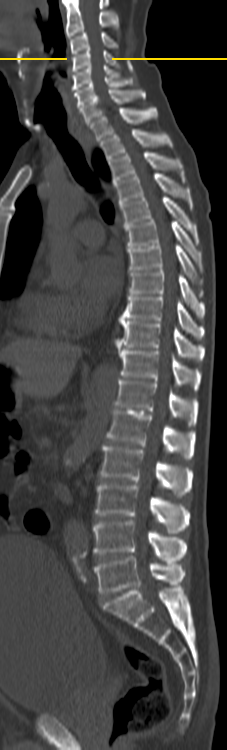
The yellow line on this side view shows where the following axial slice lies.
Level: C4.
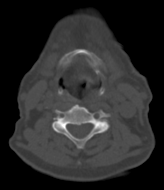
Axial CT, bone window.
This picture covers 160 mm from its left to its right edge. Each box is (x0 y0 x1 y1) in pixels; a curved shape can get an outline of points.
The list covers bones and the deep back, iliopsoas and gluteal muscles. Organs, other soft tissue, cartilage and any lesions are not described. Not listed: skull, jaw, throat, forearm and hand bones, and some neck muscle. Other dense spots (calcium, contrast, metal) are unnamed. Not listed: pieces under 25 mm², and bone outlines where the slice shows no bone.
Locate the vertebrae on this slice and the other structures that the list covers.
C4 vertebra: (52 105 109 148)